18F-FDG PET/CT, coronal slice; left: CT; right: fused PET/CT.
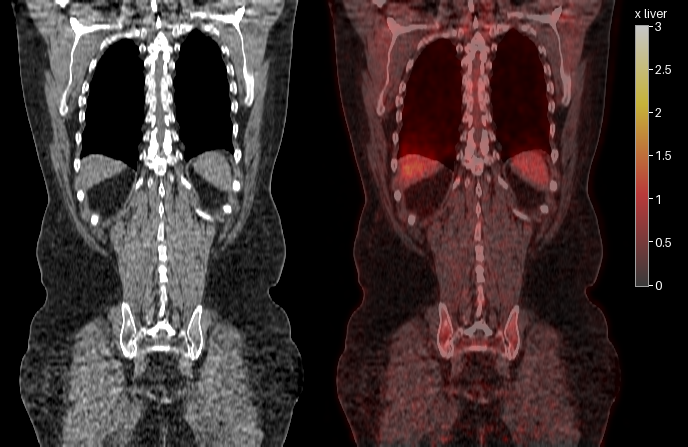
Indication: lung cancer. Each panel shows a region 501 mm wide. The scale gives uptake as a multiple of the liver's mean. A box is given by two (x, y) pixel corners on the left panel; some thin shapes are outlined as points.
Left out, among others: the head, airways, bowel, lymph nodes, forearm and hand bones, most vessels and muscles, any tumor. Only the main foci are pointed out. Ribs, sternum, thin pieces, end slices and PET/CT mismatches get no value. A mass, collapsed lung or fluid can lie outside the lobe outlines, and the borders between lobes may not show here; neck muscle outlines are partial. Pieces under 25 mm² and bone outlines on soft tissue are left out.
The plane lies in the back part of the trunk.
The liver is at (78, 153)-(124, 187), here 1.0 times the whole liver's mean. Left lower lobe, (174, 38)-(233, 158), mean uptake 0.3 times the liver's. The right lower lobe is at (81, 63)-(143, 168), mean uptake 0.4 times the liver's. Left upper lobe at outline (194, 28) (196, 28) (197, 31) (201, 31) (205, 38) (211, 38) (211, 40) (217, 44) (217, 49) (216, 46) (211, 46) (210, 43) (205, 43) (201, 37) (190, 37) (191, 31) (193, 31). Right upper lobe (94, 38)-(139, 77): mean uptake 0.3 times the liver's. Spleen, (194, 150)-(231, 190), mean uptake 0.8 times the liver's. The left deep back muscles are at (165, 181)-(210, 327) and (161, 0)-(180, 37), mean uptake 0.3 times the liver's. The right deep back muscles are at (113, 184)-(159, 321) and (136, 0)-(156, 40), mean uptake 0.3 times the liver's. Left gluteus maximus (185, 325)-(258, 446): mean uptake 0.3 times the liver's. The right gluteus maximus is at (65, 322)-(138, 446), mean uptake 0.3 times the liver's. The left gluteus medius is at (203, 309)-(217, 324). Right gluteus medius at (108, 306)-(120, 330). Left ilium (187, 306)-(202, 358): mean uptake 0.7 times the liver's. Right ilium (119, 303)-(135, 355): mean uptake 0.7 times the liver's. Sacrum, (134, 319)-(190, 355), mean uptake 0.5 times the liver's. The left scapula is at outline (240, 6) (243, 6) (243, 12) (238, 27) (242, 38) (245, 68) (247, 74) (252, 75) (253, 78) (253, 99) (251, 102) (245, 102) (247, 91) (243, 74) (244, 59) (239, 31) (236, 30) (231, 21) (190, 15) (190, 13) (219, 13) (220, 16) (228, 16) (229, 13) (235, 13), mean uptake 0.5 times the liver's. Right scapula outline (72, 16) (82, 25) (121, 25) (121, 27) (99, 27) (98, 30) (88, 30) (87, 33) (81, 34) (72, 53) (71, 80) (65, 94) (66, 112) (62, 115) (60, 112) (61, 100) (70, 80) (71, 53) (76, 37) (70, 21) and (56, 0)-(68, 5): mean uptake 0.5 times the liver's. Vertebrae (parts of 17 levels): (151, 0)-(156, 12) and (156, 16)-(160, 27) and (141, 28)-(146, 37) and (172, 28)-(178, 37) and (154, 31)-(167, 46) and (148, 44)-(171, 58) and (150, 56)-(154, 77) and (163, 56)-(167, 77) and (147, 78)-(155, 96) and (161, 78)-(168, 96) and (149, 97)-(156, 115) and (161, 97)-(168, 112) and (151, 116)-(154, 127) and (164, 116)-(168, 124) and (148, 131)-(157, 155) and (163, 131)-(171, 155) and (144, 156)-(176, 174) and (170, 175)-(173, 180) and (147, 178)-(151, 187) and (159, 181)-(163, 196) and (159, 203)-(162, 218) and (158, 222)-(162, 240) and (158, 247)-(165, 262) and (159, 266)-(167, 280) and (161, 284)-(166, 302) and (160, 303)-(163, 315). Right ribs: (126, 28)-(138, 40) and (100, 34)-(115, 49) and (140, 44)-(145, 52) and (89, 59)-(95, 71) and (144, 59)-(149, 68) and (145, 75)-(148, 87) and (82, 81)-(88, 93) and (79, 97)-(84, 105) and (146, 97)-(149, 105) and (79, 113)-(83, 121) and (146, 116)-(150, 124) and (144, 131)-(149, 140) and (76, 134)-(80, 143) and (141, 150)-(145, 158) and (74, 159)-(78, 171) and (136, 178)-(141, 187) and (77, 191)-(83, 199) and (91, 216)-(96, 224). The left ribs are at (180, 25)-(190, 33) and (205, 25)-(217, 33) and (174, 44)-(179, 52) and (221, 47)-(228, 55) and (169, 63)-(173, 68) and (227, 66)-(233, 74) and (166, 75)-(171, 87) and (230, 81)-(236, 93) and (169, 94)-(171, 102) and (232, 103)-(236, 112) and (169, 113)-(173, 121) and (233, 125)-(237, 137) and (172, 131)-(177, 140) and (235, 150)-(240, 162) and (176, 150)-(181, 158) and (181, 175)-(189, 187) and (234, 181)-(239, 190) and (224, 203)-(230, 212) and (196, 209)-(210, 221).